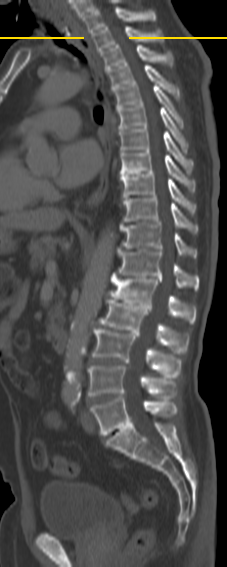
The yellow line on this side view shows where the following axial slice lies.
The line runs through the body of T2.
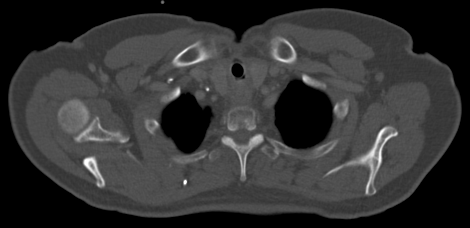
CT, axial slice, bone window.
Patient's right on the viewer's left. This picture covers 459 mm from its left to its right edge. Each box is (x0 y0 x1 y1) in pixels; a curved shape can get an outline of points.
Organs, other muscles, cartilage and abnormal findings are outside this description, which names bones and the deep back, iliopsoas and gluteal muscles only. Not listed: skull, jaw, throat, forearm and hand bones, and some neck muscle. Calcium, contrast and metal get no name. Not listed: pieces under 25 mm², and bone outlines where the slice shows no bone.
Anatomy:
T2 vertebra: (227 107 255 131) and outline 226,136 240,145 246,144 250,139 260,136 262,138 262,141 253,146 246,155 245,180 240,178 240,156 231,146 224,143 223,138
Part of T3: (261 145 277 158) and (209 150 219 158)
Left 1st rib: (303 74 325 89)
Left 2nd rib: (333 101 346 118)
Left 3rd rib: outline 266,138 294,148 301,156 309,155 321,145 337,141 325,154 304,158 278,151
Right 1st rib: (161 87 180 103)
Right 2nd rib: (146 119 158 134)
Right 3rd rib: (173 150 207 163)
Left clavicle: (268 35 296 63)
Right clavicle: (172 40 217 67)
Right humerus: (58 99 90 135)
Left scapula: outline 386,126 395,128 397,135 382,148 381,163 373,180 374,193 365,193 368,171 362,166 343,167 326,175 364,154
Right scapula: (73 115 126 145) and (83 153 105 187)
Left deep back muscles: (249 152 280 178)
Right deep back muscles: (206 148 237 178)